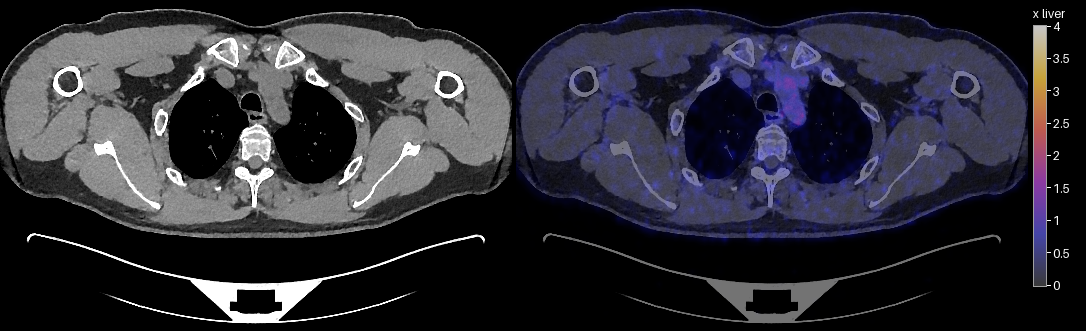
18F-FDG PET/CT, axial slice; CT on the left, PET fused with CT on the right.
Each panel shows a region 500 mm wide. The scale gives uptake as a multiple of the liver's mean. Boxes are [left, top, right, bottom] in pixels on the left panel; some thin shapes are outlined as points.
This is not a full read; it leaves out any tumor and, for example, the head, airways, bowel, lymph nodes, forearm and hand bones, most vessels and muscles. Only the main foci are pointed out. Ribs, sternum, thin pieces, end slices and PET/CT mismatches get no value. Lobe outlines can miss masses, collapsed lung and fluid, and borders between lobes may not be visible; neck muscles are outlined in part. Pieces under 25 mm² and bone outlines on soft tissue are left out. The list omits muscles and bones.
The slice passes through the chest.
Anatomy and uptake:
Left upper lobe: [275, 81, 357, 185]; mean uptake 0.2 times the liver's
Right upper lobe: [167, 78, 248, 179]; mean uptake 0.2 times the liver's
Aorta: [265, 91, 289, 122]